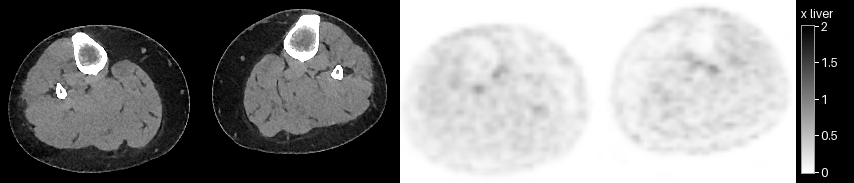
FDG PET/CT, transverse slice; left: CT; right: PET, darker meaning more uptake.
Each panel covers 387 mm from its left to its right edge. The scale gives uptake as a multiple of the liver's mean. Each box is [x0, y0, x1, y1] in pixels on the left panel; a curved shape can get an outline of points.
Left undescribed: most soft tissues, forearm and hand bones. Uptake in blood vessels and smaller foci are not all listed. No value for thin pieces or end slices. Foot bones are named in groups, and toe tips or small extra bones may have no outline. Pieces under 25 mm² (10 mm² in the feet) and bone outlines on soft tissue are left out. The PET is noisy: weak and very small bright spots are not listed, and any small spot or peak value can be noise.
The slice passes through the lower legs.
The left fibula is at [332, 65, 343, 78]. Right fibula: [55, 83, 66, 98]. Left tibia, [284, 14, 320, 61], mean uptake 0.1 times the liver's. Right tibia, [72, 31, 106, 75], mean uptake 0.2 times the liver's.